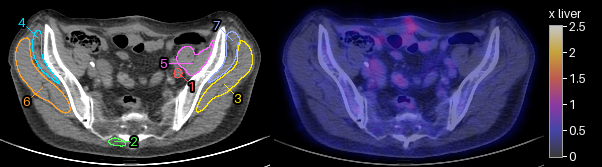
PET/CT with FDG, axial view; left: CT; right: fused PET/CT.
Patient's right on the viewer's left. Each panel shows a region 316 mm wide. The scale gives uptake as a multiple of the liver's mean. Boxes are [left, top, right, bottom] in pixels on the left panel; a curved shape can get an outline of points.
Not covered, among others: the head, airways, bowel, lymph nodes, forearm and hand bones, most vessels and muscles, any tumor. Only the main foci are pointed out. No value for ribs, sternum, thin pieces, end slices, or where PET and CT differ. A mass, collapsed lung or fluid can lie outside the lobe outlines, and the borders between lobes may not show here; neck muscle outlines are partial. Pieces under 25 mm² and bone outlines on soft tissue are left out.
The slice passes through the pelvis.
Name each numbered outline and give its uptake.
1: left iliac vein
2: right deep back muscles
3: left gluteus medius, mean uptake 0.3 times the liver's
4: right gluteus minimus
5: left iliopsoas, mean uptake 0.3 times the liver's
6: right gluteus medius, mean uptake 0.3 times the liver's
7: left gluteus minimus, mean uptake 0.3 times the liver's
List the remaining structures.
Left iliac artery: [171, 58, 176, 66]
Right iliac artery: [89, 61, 93, 67]
Right iliac vein: [88, 68, 96, 77]
Left deep back muscles: [143, 140, 155, 145]
Left gluteus maximus: outline 225,98 230,99 230,104 214,126 190,138 173,140 177,134; mean uptake 0.3 times the liver's
Right gluteus maximus: outline 35,100 72,124 90,132 98,142 90,143 55,131 37,112; mean uptake 0.3 times the liver's
Right iliopsoas: [55, 33, 88, 76]; mean uptake 0.4 times the liver's
Left ilium: outline 222,27 225,30 222,63 203,84 191,113 176,129 178,96 209,60; mean uptake 0.4 times the liver's
Right ilium: outline 45,25 52,31 58,57 88,98 87,127 75,115 63,83 46,64; mean uptake 0.5 times the liver's
Sacrum: [89, 98, 177, 147]; mean uptake 0.5 times the liver's